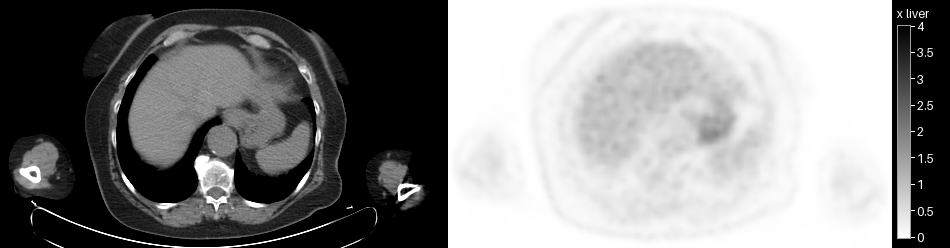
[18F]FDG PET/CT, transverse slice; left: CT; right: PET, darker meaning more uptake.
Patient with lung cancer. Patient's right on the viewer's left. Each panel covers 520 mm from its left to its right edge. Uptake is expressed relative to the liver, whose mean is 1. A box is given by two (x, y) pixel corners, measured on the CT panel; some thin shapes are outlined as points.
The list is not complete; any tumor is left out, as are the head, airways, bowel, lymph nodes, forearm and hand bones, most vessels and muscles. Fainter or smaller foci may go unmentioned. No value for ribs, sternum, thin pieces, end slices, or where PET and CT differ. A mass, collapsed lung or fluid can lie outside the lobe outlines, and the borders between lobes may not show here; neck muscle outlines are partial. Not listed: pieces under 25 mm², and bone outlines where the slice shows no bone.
Level of the lung bases and upper abdomen.
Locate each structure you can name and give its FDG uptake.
| Structure | Location | Uptake |
|---|---|---|
| liver | (130, 46)-(260, 159) | here 0.9 times the whole liver's mean |
| left lower lobe | (235, 152)-(312, 202) and (304, 98)-(315, 124) | mean uptake 0.3 times the liver's |
| right lower lobe | outline (140, 66) (148, 68) (134, 88) (125, 120) (130, 146) (142, 161) (158, 171) (170, 169) (183, 159) (202, 126) (212, 120) (219, 121) (211, 124) (202, 137) (192, 163) (197, 179) (196, 187) (182, 200) (151, 200) (134, 187) (121, 166) (117, 151) (117, 120) (126, 88) | mean uptake 0.3 times the liver's |
| right middle lobe | (142, 55)-(155, 65) | - |
| spleen | (256, 122)-(308, 168) | mean uptake 0.8 times the liver's |
| stomach | (245, 93)-(284, 146) | mean uptake 1.5 times the liver's |
| myocardium | (275, 86)-(281, 94) | - |
| aorta | (207, 126)-(237, 156) | mean uptake 0.7 times the liver's |
| inferior vena cava | (197, 106)-(209, 116) | - |
| left deep back muscles | (220, 204)-(265, 221) | mean uptake 0.3 times the liver's |
| right deep back muscles | (164, 203)-(212, 224) | mean uptake 0.4 times the liver's |
| left humerus | (397, 184)-(417, 199) | - |
| right humerus | (20, 166)-(40, 182) | mean uptake 0.3 times the liver's |
| vertebra | (200, 161)-(232, 209) | mean uptake 0.6 times the liver's |
| right ribs | (125, 71)-(134, 84) and (114, 100)-(120, 112) and (112, 131)-(115, 146) and (122, 174)-(134, 192) and (157, 203)-(175, 208) | - |
| left ribs | (304, 74)-(311, 83) and (313, 101)-(319, 114) and (316, 130)-(320, 144) and (296, 172)-(309, 191) and (244, 201)-(262, 207) | - |